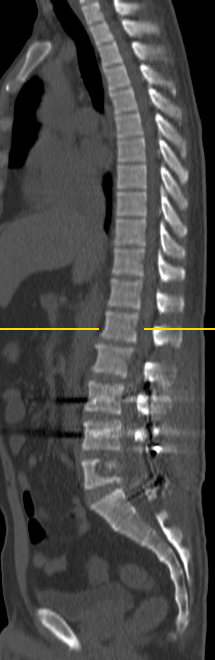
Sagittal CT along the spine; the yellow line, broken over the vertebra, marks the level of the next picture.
The line crosses the L1 vertebral body.
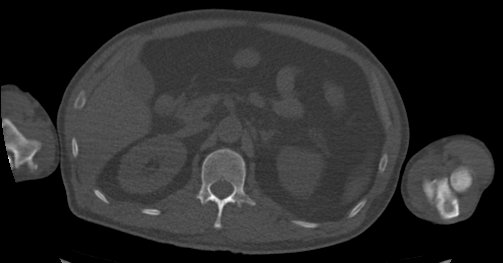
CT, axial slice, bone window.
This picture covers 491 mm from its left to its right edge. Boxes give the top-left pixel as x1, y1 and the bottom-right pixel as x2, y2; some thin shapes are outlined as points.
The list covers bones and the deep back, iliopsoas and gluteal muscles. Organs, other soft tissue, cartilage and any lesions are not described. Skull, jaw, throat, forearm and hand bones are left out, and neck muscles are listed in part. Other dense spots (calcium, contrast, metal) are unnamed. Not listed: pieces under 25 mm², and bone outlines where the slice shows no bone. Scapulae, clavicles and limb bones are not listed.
| Structure | Location |
|---|---|
| L1 | x1=196 y1=148 x2=254 y2=227 |
| left rib 10 | x1=380 y1=154 x2=387 y2=171 |
| left rib 11 | x1=349 y1=200 x2=365 y2=216 |
| left rib 12 | x1=294 y1=221 x2=317 y2=227 |
| right rib 9 | x1=75 y1=91 x2=85 y2=107 |
| right rib 10 | x1=72 y1=137 x2=77 y2=156 |
| right rib 11 | x1=94 y1=189 x2=108 y2=202 |
| right rib 12 | x1=141 y1=209 x2=159 y2=214 |
| left paraspinal muscles | x1=224 y1=206 x2=294 y2=239 |
| right paraspinal muscles | x1=161 y1=203 x2=214 y2=230 |
| right psoas muscle | x1=191 y1=177 x2=194 y2=185 |